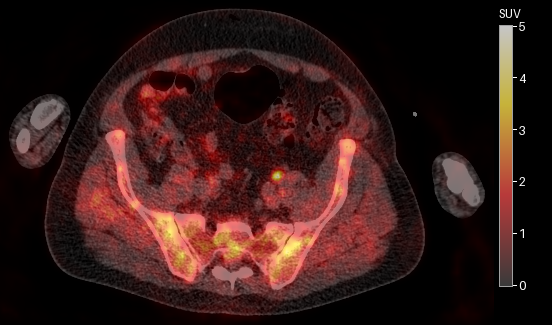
PET/CT with FDG, axial slice; PET fused with CT.
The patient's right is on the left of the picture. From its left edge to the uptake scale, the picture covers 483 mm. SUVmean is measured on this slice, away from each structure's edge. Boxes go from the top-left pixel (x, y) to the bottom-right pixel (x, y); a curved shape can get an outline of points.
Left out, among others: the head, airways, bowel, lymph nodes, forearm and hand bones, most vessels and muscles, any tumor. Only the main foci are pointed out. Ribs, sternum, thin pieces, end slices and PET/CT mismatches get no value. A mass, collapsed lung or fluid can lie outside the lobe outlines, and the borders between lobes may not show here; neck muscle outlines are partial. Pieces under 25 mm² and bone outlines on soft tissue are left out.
The slice passes through the pelvis.
On this slice:
- Left iliac artery: (266, 182) to (272, 189)
- Right iliac artery: (207, 176) to (217, 183)
- Left iliac vein: (264, 190) to (280, 209); SUVmean 1.5
- Right iliac vein: (195, 181) to (212, 198); SUVmean 0.9
- Left deep back muscles: (240, 278) to (265, 294); SUVmean 0.7
- Right deep back muscles: (198, 273) to (226, 292); SUVmean 0.7
- Left gluteus maximus: outline (372, 242) (379, 242) (382, 254) (369, 268) (305, 294) (287, 294) (307, 273) (327, 262) (345, 258); SUVmean 0.7
- Right gluteus maximus: outline (86, 232) (102, 233) (154, 262) (171, 278) (172, 285) (158, 285) (96, 257) (84, 243); SUVmean 0.5
- Left gluteus medius: outline (367, 164) (373, 164) (382, 176) (393, 210) (391, 225) (385, 231) (334, 252) (317, 263) (309, 263) (310, 250) (363, 203); SUVmean 1.1
- Right gluteus medius: outline (90, 158) (99, 162) (103, 184) (115, 206) (154, 238) (157, 244) (154, 254) (141, 251) (109, 229) (96, 228) (81, 220) (76, 212) (76, 193) (84, 165); SUVmean 1.4
- Left gluteus minimus: outline (355, 152) (363, 156) (366, 164) (359, 203) (348, 217) (329, 226) (330, 219) (346, 200) (350, 164); SUVmean 0.7
- Right gluteus minimus: outline (104, 149) (111, 155) (115, 181) (134, 214) (126, 211) (107, 188) (101, 157); SUVmean 1.0
- Left iliopsoas: (277, 141) to (342, 220); SUVmean 0.9
- Right iliopsoas: (127, 150) to (192, 209); SUVmean 0.9
- Left ilium: outline (341, 139) (354, 142) (345, 200) (312, 241) (294, 278) (280, 288) (272, 288) (269, 275) (272, 262) (293, 234) (295, 222) (306, 222) (319, 215) (330, 200) (343, 161); SUVmean 2.2
- Right ilium: outline (113, 130) (123, 132) (126, 169) (132, 191) (150, 209) (176, 215) (177, 232) (194, 262) (192, 280) (170, 271) (149, 224) (124, 197) (118, 183) (115, 158) (106, 138); SUVmean 2.3
- Sacrum: (175, 213) to (292, 274) and (212, 266) to (252, 289); SUVmean 2.1